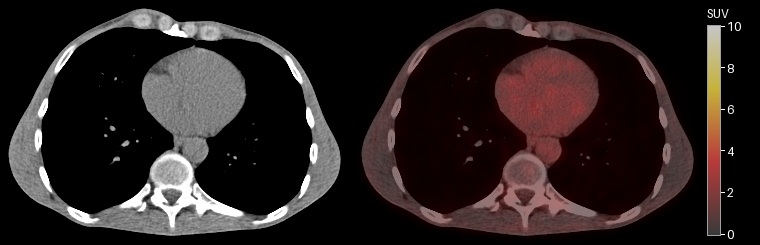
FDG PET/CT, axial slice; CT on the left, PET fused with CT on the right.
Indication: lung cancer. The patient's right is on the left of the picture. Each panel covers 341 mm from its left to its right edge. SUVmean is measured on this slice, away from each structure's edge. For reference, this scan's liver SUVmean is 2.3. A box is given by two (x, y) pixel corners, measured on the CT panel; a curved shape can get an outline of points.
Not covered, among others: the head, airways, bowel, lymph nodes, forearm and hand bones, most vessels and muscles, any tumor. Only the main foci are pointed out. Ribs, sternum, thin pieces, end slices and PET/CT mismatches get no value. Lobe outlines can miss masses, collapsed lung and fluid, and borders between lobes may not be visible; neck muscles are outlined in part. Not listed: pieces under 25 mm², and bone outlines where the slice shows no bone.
The slice passes through the chest.
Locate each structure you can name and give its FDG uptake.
[{"structure": "left lower lobe", "location": "(196, 83)-(310, 213)", "uptake": "SUVmean about 0.5, well below the liver"}, {"structure": "right lower lobe", "location": "(42, 102)-(171, 212)", "uptake": "SUVmean about 0.4, well below the liver"}, {"structure": "right middle lobe", "location": "(49, 28)-(193, 108)", "uptake": "SUVmean about 0.3, well below the liver"}, {"structure": "left upper lobe", "location": "outline (220, 40) (242, 40) (256, 43) (275, 52) (284, 60) (298, 83) (301, 93) (298, 85) (279, 82) (262, 97) (258, 107) (245, 110) (249, 99) (249, 83) (242, 69) (219, 51) (197, 44) (197, 42) (219, 42)", "uptake": "SUVmean about 0.3, well below the liver"}, {"structure": "myocardium", "location": "outline (234, 68) (238, 68) (247, 80) (247, 104) (233, 124) (212, 131) (212, 125) (224, 120) (236, 108) (240, 98) (239, 82) (229, 76) (210, 87) (194, 91) (185, 99) (185, 92) (214, 72)", "uptake": "SUVmean about 1.3, below the liver"}, {"structure": "left atrium", "location": "(166, 106)-(211, 131)", "uptake": "SUVmean about 1.8, below the liver"}, {"structure": "right atrium", "location": "(139, 68)-(182, 121)", "uptake": "SUVmean about 1.7, below the liver"}, {"structure": "left ventricle", "location": "(186, 77)-(239, 124)", "uptake": "SUVmean about 1.9, below the liver"}, {"structure": "right ventricle", "location": "(168, 48)-(236, 95)", "uptake": "SUVmean about 1.7, below the liver"}, {"structure": "aorta", "location": "(183, 137)-(208, 162)", "uptake": "SUVmean about 1.7, below the liver"}, {"structure": "left deep back muscles", "location": "(177, 211)-(228, 232)", "uptake": "SUVmean about 0.8"}, {"structure": "right deep back muscles", "location": "(119, 209)-(167, 230)", "uptake": "SUVmean about 0.8"}, {"structure": "sternum", "location": "(164, 24)-(185, 36)"}, {"structure": "vertebrae (parts of two levels)", "location": "(180, 159)-(190, 168) and (179, 177)-(204, 212) and (151, 189)-(165, 201) and (154, 202)-(188, 224)"}, {"structure": "right ribs", "location": "(55, 48)-(71, 73) and (39, 100)-(47, 118) and (35, 131)-(41, 150) and (40, 168)-(51, 192) and (120, 184)-(150, 208) and (68, 208)-(98, 222)"}, {"structure": "left ribs", "location": "(286, 57)-(301, 84) and (306, 108)-(313, 127) and (309, 145)-(316, 162) and (299, 176)-(308, 198) and outline (195, 184) (212, 199) (241, 213) (238, 216) (229, 215) (208, 208) (194, 194) and (254, 206)-(285, 222)"}]